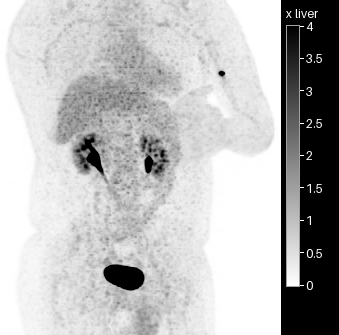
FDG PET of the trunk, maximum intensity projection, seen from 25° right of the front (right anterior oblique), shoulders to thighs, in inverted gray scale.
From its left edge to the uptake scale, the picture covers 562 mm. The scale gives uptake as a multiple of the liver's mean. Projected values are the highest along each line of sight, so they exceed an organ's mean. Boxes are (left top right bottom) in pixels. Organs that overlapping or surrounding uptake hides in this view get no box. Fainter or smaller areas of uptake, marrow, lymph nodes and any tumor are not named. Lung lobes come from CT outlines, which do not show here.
Heart (112 54 181 96): peak uptake 2.4 times the liver's mean. The liver is at (53 75 154 150), projected value about 1.5 x the liver's mean. Right kidney (68 130 106 179): peak above 4 times the liver's mean, the top of the scale. Left kidney, (135 130 172 183), peak above 4 times the liver's mean, the top of the scale. The urinary bladder is at (101 263 146 290), peak above 4 times the liver's mean, the top of the scale.
There is a focus of increased uptake in or next to an arm or hand (peak above 4 times the liver's mean, the top of the scale), at (216 69 226 77).